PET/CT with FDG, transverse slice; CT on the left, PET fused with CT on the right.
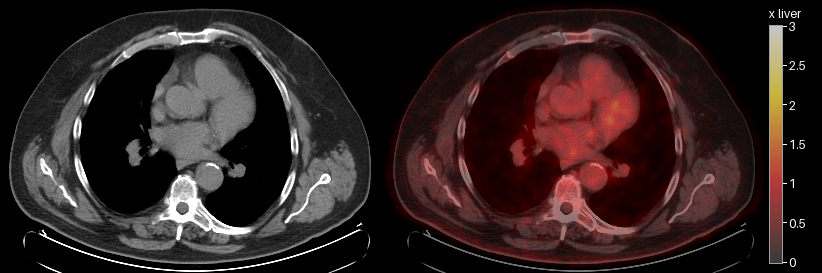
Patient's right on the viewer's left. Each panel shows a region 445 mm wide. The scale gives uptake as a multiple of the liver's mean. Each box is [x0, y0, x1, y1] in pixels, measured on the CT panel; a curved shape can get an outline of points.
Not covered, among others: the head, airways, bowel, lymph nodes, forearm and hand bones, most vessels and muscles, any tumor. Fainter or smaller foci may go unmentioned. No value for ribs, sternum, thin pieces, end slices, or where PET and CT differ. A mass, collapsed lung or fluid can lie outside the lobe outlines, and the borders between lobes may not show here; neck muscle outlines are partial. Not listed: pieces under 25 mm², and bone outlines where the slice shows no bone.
Chest.
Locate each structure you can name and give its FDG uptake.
Left lower lobe [206, 160, 289, 226]: mean uptake 0.3 times the liver's. The right lower lobe is at [81, 128, 176, 213], mean uptake 0.3 times the liver's. The right middle lobe is at [82, 60, 166, 139], mean uptake 0.2 times the liver's. Left upper lobe, [223, 47, 290, 163], mean uptake 0.3 times the liver's. Right upper lobe: [127, 51, 170, 67]. Myocardium, [212, 89, 252, 133], mean uptake 1.1 times the liver's. The left atrium is at [164, 123, 210, 154], mean uptake 0.9 times the liver's. Right atrium at [152, 78, 167, 107]. Right ventricle [180, 56, 236, 98]: mean uptake 0.7 times the liver's. Aorta, [165, 85, 199, 116] and [196, 163, 223, 190], mean uptake 0.9 times the liver's. The pulmonary artery is at [239, 167, 243, 172]. The left deep back muscles are at [184, 224, 220, 242], mean uptake 0.3 times the liver's. The right deep back muscles are at [138, 221, 175, 239], mean uptake 0.3 times the liver's. Left scapula at outline 323,174 327,174 329,180 325,183 316,185 309,193 303,209 286,221 291,214 295,213 303,206 309,190. The right scapula is at outline 41,159 50,169 53,178 63,186 67,195 76,205 72,204 64,195 62,189 53,181 51,176 42,170 40,165. Sternum: [178, 31, 208, 44]. The vertebrae (parts of two levels) are at outline 180,176 188,177 194,182 194,209 209,224 209,229 205,230 191,220 178,222 168,218 153,223 152,218 169,207 172,184 and [177, 224, 181, 238], mean uptake 0.8 times the liver's. The right ribs are at [112, 52, 127, 66] and [84, 86, 94, 104] and [73, 119, 80, 139] and [75, 158, 88, 192]. Left ribs at outline 264,61 284,86 289,101 288,104 285,104 280,90 and [291, 133, 297, 154] and [280, 173, 294, 205] and outline 199,199 205,209 218,221 247,231 243,233 214,231 212,225 198,209.